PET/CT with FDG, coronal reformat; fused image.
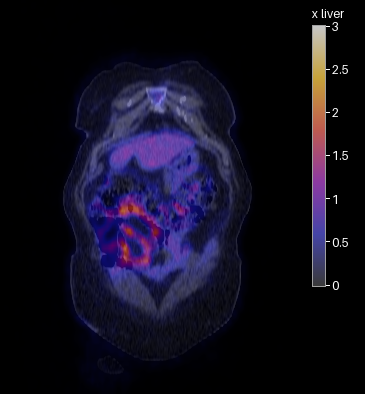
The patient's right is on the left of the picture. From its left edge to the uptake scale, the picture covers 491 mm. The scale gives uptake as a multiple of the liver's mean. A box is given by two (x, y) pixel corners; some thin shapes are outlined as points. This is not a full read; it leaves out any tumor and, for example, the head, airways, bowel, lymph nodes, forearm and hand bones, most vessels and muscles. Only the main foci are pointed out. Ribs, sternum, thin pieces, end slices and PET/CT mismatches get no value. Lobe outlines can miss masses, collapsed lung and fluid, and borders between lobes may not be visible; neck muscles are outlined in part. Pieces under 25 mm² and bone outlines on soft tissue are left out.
The plane lies in the front part of the trunk.
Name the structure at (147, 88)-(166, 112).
Sternum.
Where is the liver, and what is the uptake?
At (109, 134)-(193, 171); mean uptake on this slice 0.9 times the whole liver's mean.
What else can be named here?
Stomach: (163, 147)-(199, 193); mean uptake 0.6 times the liver's